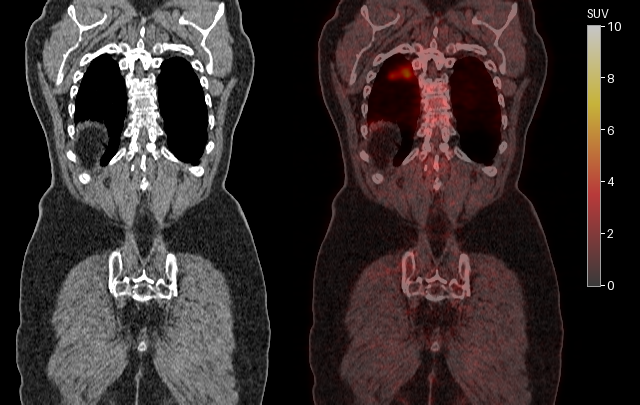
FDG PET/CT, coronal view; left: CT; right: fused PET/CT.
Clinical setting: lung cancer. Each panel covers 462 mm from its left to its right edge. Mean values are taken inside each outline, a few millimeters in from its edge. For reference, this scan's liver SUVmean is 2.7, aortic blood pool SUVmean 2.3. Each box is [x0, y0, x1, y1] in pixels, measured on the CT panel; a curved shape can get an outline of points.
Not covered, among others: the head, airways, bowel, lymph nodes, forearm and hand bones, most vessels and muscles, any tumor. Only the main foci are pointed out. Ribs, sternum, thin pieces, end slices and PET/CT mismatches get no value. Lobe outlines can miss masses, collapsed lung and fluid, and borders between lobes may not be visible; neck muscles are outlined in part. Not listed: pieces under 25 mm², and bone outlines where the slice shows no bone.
The plane lies in the back part of the trunk.
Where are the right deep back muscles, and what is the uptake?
At [87, 159, 139, 220] and [118, 17, 138, 46] and [123, 244, 139, 276]; SUVmean 0.9.
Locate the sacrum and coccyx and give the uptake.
At [111, 270, 172, 301] and [137, 339, 145, 350]; SUVmean 1.1.
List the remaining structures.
Right ribs: outline 111,43 118,45 118,51 111,51 110,53 103,51 95,57 92,57 84,65 81,65 81,60 86,54 99,51 and [119, 58, 127, 68] and [73, 71, 82, 81] and [125, 77, 128, 85] and [71, 86, 77, 98] and [68, 105, 74, 115] and [125, 124, 131, 136] and [68, 126, 74, 138] and [109, 150, 124, 164] and [67, 152, 74, 160] and [80, 174, 89, 183]
Left deep back muscles: [148, 159, 196, 218] and [145, 21, 166, 48] and [148, 244, 163, 276]; SUVmean 0.9
Left scapula: outline 220,4 223,4 221,16 209,30 204,41 204,46 209,51 211,58 212,68 208,72 206,67 210,60 208,52 202,46 202,34 190,23 181,23 180,19 182,17 185,21 193,22 202,30 206,30 214,20
Left lower lobe: [157, 58, 206, 162]; SUVmean 0.6, well below the liver
Left ilium: [166, 253, 176, 291]; SUVmean 1.1
Left gluteus maximus: [155, 255, 231, 404]; SUVmean 0.8
Vertebrae (parts of 10 levels): [140, 26, 143, 36] and [136, 39, 143, 50] and [119, 43, 151, 61] and [153, 45, 161, 53] and [128, 58, 133, 70] and [141, 60, 149, 68] and [129, 73, 131, 78] and [129, 79, 151, 95] and [131, 96, 155, 111] and [132, 111, 155, 126] and [129, 129, 137, 151] and [148, 129, 155, 141] and [148, 146, 154, 151] and [125, 152, 133, 160] and [152, 152, 160, 158] and [140, 157, 144, 171] and [140, 178, 147, 188]; SUVmean 2.2
Right scapula: outline 69,6 73,7 76,20 83,26 90,26 100,21 104,15 105,18 102,23 97,23 89,29 84,29 80,34 79,40 79,28 68,14 and outline 76,43 77,46 72,50 68,51 67,55 64,58 64,63 61,69 61,80 57,83 57,75 63,61 64,54 68,49 74,47
Left ribs: [163, 43, 192, 55] and [152, 58, 160, 66] and [191, 60, 201, 72] and [149, 73, 154, 83] and [200, 77, 207, 87] and [153, 90, 155, 98] and [205, 94, 210, 106] and [209, 116, 213, 128] and [156, 126, 161, 136] and [206, 142, 213, 153] and [161, 148, 177, 162] and [189, 167, 202, 175]
Right gluteus maximus: [53, 255, 125, 404]; SUVmean 0.8
Right lower lobe: [75, 54, 125, 164]; SUVmean 0.7, well below the liver
Right ilium: [109, 251, 121, 282]; SUVmean 1.6
There is a focus of increased uptake in the right lung field, in or next to the right lower lobe (peak SUV 5.5 in this picture), at [107, 67, 118, 78]. There is a focus of increased uptake in the right lung field, in or next to the right lower lobe (peak SUV 4.2 in this picture), at [97, 73, 102, 78].